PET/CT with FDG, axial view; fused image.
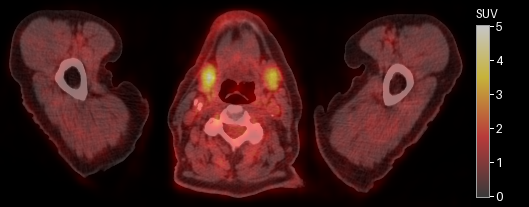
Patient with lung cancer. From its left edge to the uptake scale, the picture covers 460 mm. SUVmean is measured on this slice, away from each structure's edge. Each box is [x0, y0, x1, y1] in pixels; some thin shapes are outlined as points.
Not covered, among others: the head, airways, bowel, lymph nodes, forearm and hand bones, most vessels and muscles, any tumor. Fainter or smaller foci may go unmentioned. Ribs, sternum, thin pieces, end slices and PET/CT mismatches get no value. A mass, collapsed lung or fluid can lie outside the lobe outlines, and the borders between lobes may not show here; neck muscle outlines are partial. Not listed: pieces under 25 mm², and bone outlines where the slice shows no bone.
Level of the middle cervical spine.
[{"structure": "left humerus", "location": "[383, 63, 412, 105]", "uptake": "SUVmean 0.7"}, {"structure": "right humerus", "location": "[56, 57, 86, 100]", "uptake": "SUVmean 0.5"}, {"structure": "cervical vertebrae (parts of two levels)", "location": "[226, 105, 241, 112] and outline 224,110 232,121 221,122 221,129 227,136 235,139 246,132 246,124 236,123 246,112 250,124 260,123 260,140 247,138 233,149 218,132 207,134 204,129 207,121 210,118 220,121", "uptake": "SUVmean 1.7"}]
There is a focus of increased uptake in the middle of the neck, right of the midline, in front of the spine (peak SUV 4.7 in this picture), at [205, 70, 213, 85].